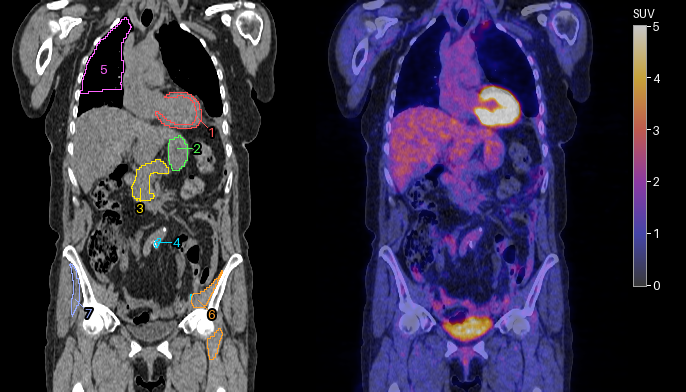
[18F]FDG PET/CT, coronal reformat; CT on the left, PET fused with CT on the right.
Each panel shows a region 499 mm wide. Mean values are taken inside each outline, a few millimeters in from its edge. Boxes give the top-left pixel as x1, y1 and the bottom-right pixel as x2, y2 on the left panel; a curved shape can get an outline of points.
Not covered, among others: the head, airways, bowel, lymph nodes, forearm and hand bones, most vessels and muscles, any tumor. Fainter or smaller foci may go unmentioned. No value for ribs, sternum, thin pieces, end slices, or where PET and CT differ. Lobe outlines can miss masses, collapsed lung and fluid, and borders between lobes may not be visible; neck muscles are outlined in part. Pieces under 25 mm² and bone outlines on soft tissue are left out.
The plane lies in the middle of the trunk.
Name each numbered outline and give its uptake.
1: myocardium, above SUV 5, the top of the scale
2: stomach, SUVmean 2.1, similar to the liver
3: pancreas, SUVmean 1.5, below the liver
4: left iliac artery
5: right upper lobe, SUVmean 0.4, well below the liver
6: left iliopsoas, SUVmean 1.0
7: right gluteus minimus, SUVmean 0.9
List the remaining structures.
Urinary bladder: x1=126 y1=321 x2=176 y2=338; peak above SUV 5, the top of the scale
Liver: x1=72 y1=107 x2=177 y2=192; SUVmean 2.3
Right middle lobe: x1=77 y1=90 x2=121 y2=113; SUVmean 0.6, well below the liver
Left upper lobe: x1=155 y1=23 x2=221 y2=115; SUVmean 0.5, well below the liver
Left thyroid lobe: x1=155 y1=8 x2=157 y2=12
Right thyroid lobe: x1=140 y1=4 x2=142 y2=7
Right atrium: x1=122 y1=92 x2=152 y2=119; SUVmean 1.6, below the liver
Left ventricle: x1=155 y1=96 x2=195 y2=123; above SUV 5, the top of the scale
Aorta: x1=133 y1=39 x2=157 y2=104; SUVmean 1.8, below the liver
Right iliac artery: x1=143 y1=236 x2=156 y2=254
Right external iliac artery: x1=112 y1=293 x2=117 y2=295
Left external iliac or femoral vein: x1=186 y1=300 x2=191 y2=308
Right external iliac or femoral vein: x1=110 y1=296 x2=116 y2=307
Pulmonary artery: x1=143 y1=62 x2=163 y2=83; SUVmean 1.7, below the liver
Left gluteus medius: x1=232 y1=270 x2=243 y2=318; SUVmean 0.8
Right gluteus medius: x1=56 y1=268 x2=70 y2=323; SUVmean 0.8
Left gluteus minimus: x1=222 y1=276 x2=232 y2=322; SUVmean 0.8
Right iliopsoas: x1=85 y1=270 x2=109 y2=305 and x1=80 y1=338 x2=92 y2=359; SUVmean 0.9
Left ilium and acetabulum: outline 233,253 240,255 241,262 229,270 215,312 213,314 206,312 199,319 198,325 185,333 182,327 177,327 178,324 194,309 203,309 205,311 208,308 214,289; SUVmean 1.1
Left pubic bone: x1=157 y1=339 x2=170 y2=357
Right ilium and acetabulum: outline 66,246 72,246 74,249 95,303 109,309 119,321 117,327 112,331 108,331 103,323 102,325 96,314 92,314 83,308 82,285 80,284 79,274 74,264 63,254 63,249; SUVmean 1.0
Right pubic bone: x1=129 y1=339 x2=140 y2=355
Left clavicle: x1=205 y1=2 x2=240 y2=14; SUVmean 0.5
Left femur: x1=196 y1=319 x2=213 y2=335 and x1=216 y1=386 x2=224 y2=391; SUVmean 0.6
Right femur: x1=82 y1=313 x2=102 y2=335 and x1=72 y1=383 x2=82 y2=391; SUVmean 0.6
Left humerus: x1=235 y1=11 x2=262 y2=44; SUVmean 0.6
Right humerus: x1=36 y1=21 x2=58 y2=74; SUVmean 0.9
Left scapula: x1=221 y1=11 x2=230 y2=25 and x1=244 y1=4 x2=253 y2=10; SUVmean 0.7
Right scapula: x1=58 y1=15 x2=83 y2=38 and x1=48 y1=0 x2=67 y2=8; SUVmean 0.8
Right ribs: x1=110 y1=19 x2=118 y2=29 and x1=94 y1=38 x2=99 y2=46 and x1=82 y1=56 x2=87 y2=65 and x1=77 y1=73 x2=81 y2=83 and x1=75 y1=90 x2=79 y2=100 and x1=73 y1=107 x2=76 y2=117 and x1=70 y1=122 x2=74 y2=134 and x1=68 y1=144 x2=72 y2=155 and x1=69 y1=169 x2=76 y2=185
Left ribs: x1=180 y1=24 x2=189 y2=33 and x1=200 y1=39 x2=204 y2=46 and x1=211 y1=56 x2=215 y2=65 and x1=216 y1=71 x2=221 y2=80 and x1=219 y1=86 x2=224 y2=98 and x1=223 y1=103 x2=227 y2=115 and x1=222 y1=122 x2=227 y2=134 and x1=226 y1=144 x2=229 y2=155 and x1=225 y1=174 x2=231 y2=190